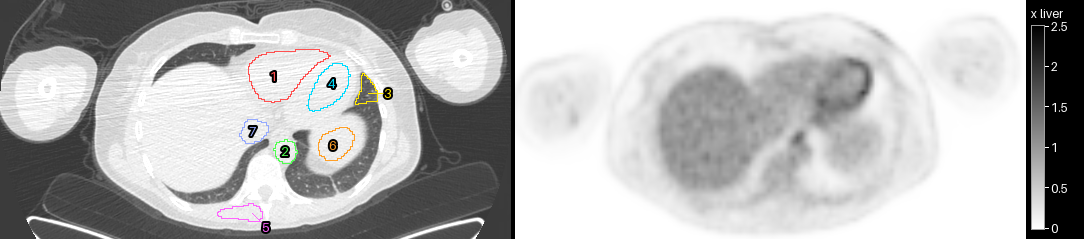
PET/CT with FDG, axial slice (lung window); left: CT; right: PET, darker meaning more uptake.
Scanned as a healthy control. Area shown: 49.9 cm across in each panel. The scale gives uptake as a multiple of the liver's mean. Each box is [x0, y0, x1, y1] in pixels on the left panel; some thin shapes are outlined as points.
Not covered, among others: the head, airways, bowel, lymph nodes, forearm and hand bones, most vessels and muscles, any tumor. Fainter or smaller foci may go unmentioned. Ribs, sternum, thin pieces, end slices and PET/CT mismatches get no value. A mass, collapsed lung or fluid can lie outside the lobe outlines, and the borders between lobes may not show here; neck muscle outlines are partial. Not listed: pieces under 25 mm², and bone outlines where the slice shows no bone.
Level of the lung bases and upper abdomen.
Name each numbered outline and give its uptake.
1: right ventricle, mean uptake 0.8 times the liver's
2: aorta, mean uptake 0.9 times the liver's
3: left upper lobe
4: left ventricle, mean uptake 1.0 times the liver's
5: right deep back muscles, mean uptake 0.3 times the liver's
6: spleen
7: inferior vena cava, mean uptake 0.8 times the liver's
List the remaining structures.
Liver: [143, 65, 251, 190]; here 1.0 times the whole liver's mean
Left lower lobe: [285, 102, 381, 198]; mean uptake 0.3 times the liver's
Right lower lobe: outline 264,139 268,139 268,146 251,157 241,186 231,198 218,203 195,204 184,201 169,189 189,193 217,187 230,175 245,148; mean uptake 0.4 times the liver's
Right middle lobe: [153, 42, 252, 81]; mean uptake 0.1 times the liver's
Myocardium: [286, 55, 356, 127]; mean uptake 1.0 times the liver's
Left deep back muscles: [271, 203, 322, 221]; mean uptake 0.3 times the liver's
Left humerus: [453, 49, 472, 67]; mean uptake 0.3 times the liver's
Right humerus: [38, 77, 56, 98]; mean uptake 0.3 times the liver's
Sternum: [240, 32, 279, 42]
Vertebrae (parts of two levels): [248, 155, 282, 199] and [260, 203, 271, 216]; mean uptake 0.8 times the liver's
Right ribs: [151, 57, 165, 73] and [138, 92, 145, 105] and [135, 123, 142, 139] and [143, 155, 153, 178] and [230, 183, 249, 203] and [171, 199, 191, 210]
Left ribs: [346, 51, 364, 64] and [374, 80, 382, 91] and [380, 105, 385, 116] and [378, 132, 384, 150] and [351, 175, 370, 196] and [282, 182, 310, 202]